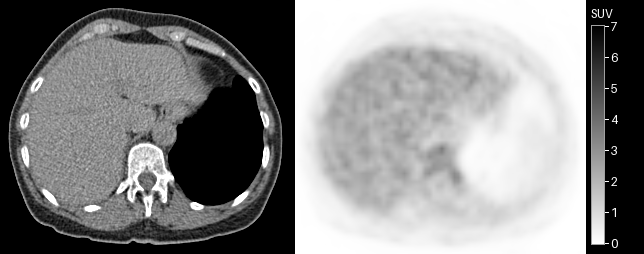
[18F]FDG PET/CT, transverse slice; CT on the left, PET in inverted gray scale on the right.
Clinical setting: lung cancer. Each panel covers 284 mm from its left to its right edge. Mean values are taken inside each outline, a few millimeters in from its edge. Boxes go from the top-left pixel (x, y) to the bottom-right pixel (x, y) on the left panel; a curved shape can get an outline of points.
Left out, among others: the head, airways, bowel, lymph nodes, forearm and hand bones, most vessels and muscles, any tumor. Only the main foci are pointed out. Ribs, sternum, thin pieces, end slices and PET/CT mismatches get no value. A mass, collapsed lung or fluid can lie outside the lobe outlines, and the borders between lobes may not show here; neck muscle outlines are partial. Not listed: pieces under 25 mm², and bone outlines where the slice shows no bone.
Level of the lung bases and upper abdomen.
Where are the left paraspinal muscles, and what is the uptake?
At (154, 198) to (208, 226); mean SUV 1.1.
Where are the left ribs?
At (248, 78) to (258, 92) and (260, 112) to (267, 126) and (263, 145) to (268, 166) and (232, 192) to (248, 204) and (191, 202) to (202, 209).
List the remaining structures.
IVC: (125, 124) to (134, 131)
Stomach with its contents: (166, 101) to (193, 117)
Upper lobe of the left lung: (231, 76) to (255, 100)
Aorta: (152, 121) to (176, 144); mean SUV 1.1
Liver: (28, 38) to (204, 203); mean SUV 2.2
Vertebrae (parts of two levels): (128, 142) to (167, 201) and (145, 196) to (151, 215); mean SUV 2.6
Right paraspinal muscles: (89, 198) to (142, 226); mean SUV 1.0
Right ribs: (32, 78) to (42, 91) and (20, 113) to (28, 127) and (22, 145) to (27, 164) and (117, 181) to (127, 192) and (42, 189) to (56, 204) and (85, 205) to (99, 211)
Lower lobe of the left lung: (169, 88) to (262, 203); mean SUV 0.4